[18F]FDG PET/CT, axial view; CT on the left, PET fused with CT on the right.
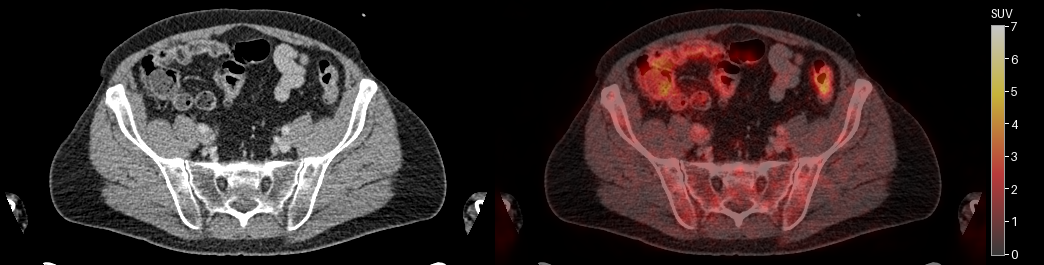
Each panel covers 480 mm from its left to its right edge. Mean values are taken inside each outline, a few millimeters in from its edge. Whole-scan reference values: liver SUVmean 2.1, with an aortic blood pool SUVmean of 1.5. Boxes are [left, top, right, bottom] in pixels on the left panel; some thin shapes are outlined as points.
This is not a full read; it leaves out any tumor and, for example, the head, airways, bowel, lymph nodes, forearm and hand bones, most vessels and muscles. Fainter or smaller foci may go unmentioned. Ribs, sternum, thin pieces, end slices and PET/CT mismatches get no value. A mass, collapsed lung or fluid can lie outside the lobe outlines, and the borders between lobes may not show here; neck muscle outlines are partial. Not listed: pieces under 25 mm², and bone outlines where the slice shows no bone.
Pelvis.
| Structure | Location | Uptake |
|---|---|---|
| left iliac artery | [282, 126, 289, 134] | - |
| right iliac artery | [198, 124, 207, 132] | - |
| left iliac vein | [278, 136, 290, 151] | - |
| right iliac vein | [201, 132, 213, 145] | - |
| left paraspinal muscles | [248, 217, 280, 237] | mean SUV 0.7 |
| right paraspinal muscles | [207, 215, 237, 237] | mean SUV 0.9 |
| left gluteus maximus | outline 382,181 389,184 390,194 381,205 328,226 313,236 301,236 302,230 325,207 | mean SUV 0.5 |
| right gluteus maximus | outline 107,183 123,187 166,210 184,227 186,234 178,236 111,205 101,192 101,187 | mean SUV 0.6 |
| left gluteus medius | outline 381,104 387,107 394,121 397,140 394,165 372,179 348,186 327,202 319,202 319,192 327,176 342,158 370,137 375,128 376,110 | mean SUV 0.7 |
| right gluteus medius | [90, 118, 169, 202] | mean SUV 0.7 |
| left gluteus minimus | outline 371,104 374,104 375,111 369,132 357,146 345,151 361,132 368,107 | - |
| right gluteus minimus | outline 107,109 115,116 116,123 127,139 143,153 143,157 124,148 114,139 108,122 | - |
| left iliopsoas muscle | [288, 86, 358, 154] | mean SUV 0.8 |
| right iliopsoas muscle | [131, 98, 197, 155] | mean SUV 0.9 |
| left iliac bone | outline 362,80 374,81 377,86 367,103 363,126 357,137 327,164 307,219 297,228 288,229 288,212 298,188 301,163 310,156 323,155 344,137 358,103 | mean SUV 1.5 |
| right iliac bone | outline 116,84 123,86 141,137 167,158 183,160 190,192 200,213 198,228 191,228 182,220 161,167 122,131 116,113 107,103 107,90 | mean SUV 1.5 |
| sacrum | [187, 161, 301, 226] | mean SUV 1.4 |